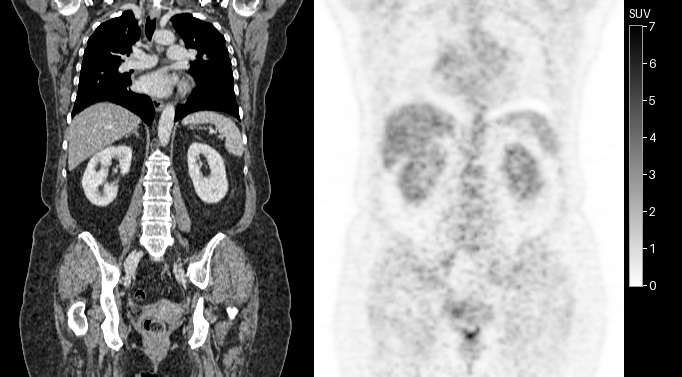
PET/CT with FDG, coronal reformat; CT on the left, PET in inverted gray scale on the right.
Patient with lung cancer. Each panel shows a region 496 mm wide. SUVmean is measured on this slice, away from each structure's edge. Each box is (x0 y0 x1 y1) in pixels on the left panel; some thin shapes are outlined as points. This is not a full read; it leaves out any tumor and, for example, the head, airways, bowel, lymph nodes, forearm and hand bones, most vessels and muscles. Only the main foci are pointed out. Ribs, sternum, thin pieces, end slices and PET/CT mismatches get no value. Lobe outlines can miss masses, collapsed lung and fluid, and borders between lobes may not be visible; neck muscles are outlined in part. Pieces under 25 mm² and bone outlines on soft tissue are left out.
The plane lies in the middle of the trunk.
[{"structure": "right adrenal", "location": "(125 128 138 136)"}, {"structure": "left kidney", "location": "(187 143 227 202)", "uptake": "mean SUV 2.5"}, {"structure": "right kidney", "location": "(82 144 131 205)", "uptake": "mean SUV 2.4"}, {"structure": "liver", "location": "(67 103 139 170)", "uptake": "mean SUV 2.6"}, {"structure": "lower lobe of the left lung", "location": "(175 69 239 121)", "uptake": "mean SUV 0.4"}, {"structure": "lower lobe of the right lung", "location": "(71 62 153 123)", "uptake": "mean SUV 0.6"}, {"structure": "middle lobe of the right lung", "location": "(103 62 119 70)"}, {"structure": "upper lobe of the left lung", "location": "(171 13 229 76)", "uptake": "mean SUV 0.5"}, {"structure": "upper lobe of the right lung", "location": "(83 11 139 63)", "uptake": "mean SUV 0.6"}, {"structure": "spleen", "location": "outline 204,111 221,114 235,124 241,137 241,155 234,155 226,149 226,137 219,132 213,123 209,121 182,123 183,118 186,116 203,113", "uptake": "mean SUV 2.0"}, {"structure": "left atrium", "location": "(139 69 171 95)", "uptake": "mean SUV 1.9"}, {"structure": "aorta", "location": "(157 103 174 143) and (154 30 174 44)", "uptake": "mean SUV 2.1"}, {"structure": "right iliac vein", "location": "(125 251 139 263)", "uptake": "mean SUV 2.0"}, {"structure": "portal or splenic vein", "location": "(211 129 213 132) and (218 135 222 136)"}, {"structure": "pulmonary artery", "location": "(125 53 154 68) and (167 45 185 61)", "uptake": "mean SUV 1.9"}, {"structure": "left gluteus maximus", "location": "(242 302 255 337) and (226 349 238 367)", "uptake": "mean SUV 1.2"}, {"structure": "left gluteus medius", "location": "(212 240 251 303)", "uptake": "mean SUV 1.1"}, {"structure": "right gluteus medius", "location": "(59 240 92 305)", "uptake": "mean SUV 1.1"}, {"structure": "right gluteus minimus", "location": "(92 274 98 299)"}, {"structure": "left psoas muscle", "location": "(171 174 189 232)", "uptake": "mean SUV 1.1"}, {"structure": "left iliacus muscle", "location": "(198 249 201 256)"}, {"structure": "right psoas muscle", "location": "(120 182 141 245)", "uptake": "mean SUV 1.1"}, {"structure": "right iliopsoas muscle", "location": "(101 248 117 263)"}, {"structure": "left iliac bone", "location": "outline 218,233 225,235 211,255 207,284 205,288 200,288 192,282 190,268 192,264 199,263 204,258 211,240", "uptake": "mean SUV 1.6"}, {"structure": "left pelvic bone", "location": "(188 296 207 348)", "uptake": "mean SUV 1.3"}, {"structure": "right pelvic bone", "location": "outline 83,231 86,231 91,236 100,258 117,270 116,282 112,287 112,297 117,313 116,333 121,341 121,346 118,350 109,346 103,337 101,324 103,323 104,315 99,305 101,270 87,244 81,237 77,237", "uptake": "mean SUV 1.4"}, {"structure": "left clavicle", "location": "(201 0 210 5)"}, {"structure": "right clavicle", "location": "(104 0 111 3)"}, {"structure": "left femur", "location": "(227 306 236 318)"}, {"structure": "right femur", "location": "(68 302 86 335)", "uptake": "mean SUV 1.0"}, {"structure": "left humerus", "location": "(232 0 258 16)", "uptake": "mean SUV 1.0"}, {"structure": "right humerus", "location": "(54 0 79 16)", "uptake": "mean SUV 1.2"}, {"structure": "left scapula", "location": "(222 0 227 7)"}, {"structure": "right scapula", "location": "(84 0 91 5)"}, {"structure": "vertebrae (parts of 7 levels)", "location": "(154 0 158 5) and (150 152 167 158) and (145 161 170 177) and (143 182 170 200) and (141 201 170 218) and (140 221 172 239) and (142 240 170 256)", "uptake": "mean SUV 2.2"}, {"structure": "right ribs", "location": "(110 11 120 18) and (92 23 98 29) and (83 38 87 42) and (79 49 83 55) and (76 64 80 70) and (73 77 78 83) and (71 92 75 100) and (67 113 70 123) and (62 141 66 147) and (62 169 65 175)"}, {"structure": "left ribs", "location": "(193 13 204 18) and (214 23 219 29) and (224 34 228 40) and (228 47 232 53) and (231 58 235 65) and (233 69 237 78) and (233 84 237 95) and (238 107 241 119) and (242 133 246 142) and (243 165 246 173)"}]
There is increased uptake outside the named organs at (152 332 161 338) (SUV up to 6.5 here).